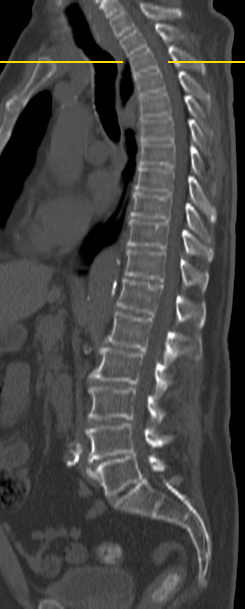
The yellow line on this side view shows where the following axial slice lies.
The line crosses the T3 vertebral body.
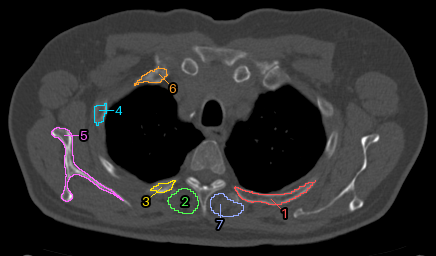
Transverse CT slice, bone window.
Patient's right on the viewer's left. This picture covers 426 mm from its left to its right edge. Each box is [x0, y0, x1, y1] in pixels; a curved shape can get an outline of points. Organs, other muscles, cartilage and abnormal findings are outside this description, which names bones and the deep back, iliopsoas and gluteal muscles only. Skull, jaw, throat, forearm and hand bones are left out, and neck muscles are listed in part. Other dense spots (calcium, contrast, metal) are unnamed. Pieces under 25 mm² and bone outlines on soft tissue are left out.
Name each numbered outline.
1: left 4th rib
2: right deep back muscles
3: right 4th rib
4: right 2nd rib
5: right scapula
6: right 1st rib
7: left deep back muscles
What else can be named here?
T3 vertebra: [191, 140, 224, 173] and outline 187,179 193,183 198,182 199,186 209,186 210,188 211,185 224,182 223,187 207,197 204,203 206,205 204,213 198,193 188,184
Part of T4: [230, 193, 238, 201] and [211, 180, 223, 184] and [188, 177, 197, 181]
Left 1st rib: [261, 62, 287, 88]
Left 2nd rib: [318, 99, 332, 116]
Left 3rd rib: [325, 132, 337, 158]
Right 3rd rib: [101, 157, 118, 178]
Sternum: [192, 46, 246, 66]
Left clavicle: [232, 63, 250, 82]
Right clavicle: [180, 56, 198, 74]
Left scapula: outline 371,134 377,134 379,138 367,148 366,166 354,183 361,206 349,209 352,195 348,192 327,208 295,216 297,209 319,209 340,193 362,166 361,138